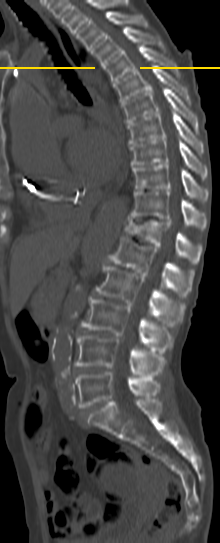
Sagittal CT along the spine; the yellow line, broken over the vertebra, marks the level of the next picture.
The slice is at T5.
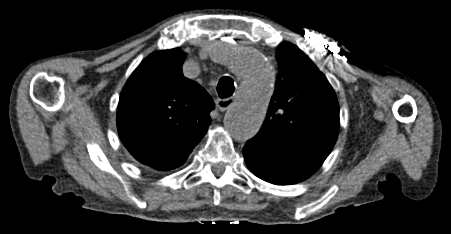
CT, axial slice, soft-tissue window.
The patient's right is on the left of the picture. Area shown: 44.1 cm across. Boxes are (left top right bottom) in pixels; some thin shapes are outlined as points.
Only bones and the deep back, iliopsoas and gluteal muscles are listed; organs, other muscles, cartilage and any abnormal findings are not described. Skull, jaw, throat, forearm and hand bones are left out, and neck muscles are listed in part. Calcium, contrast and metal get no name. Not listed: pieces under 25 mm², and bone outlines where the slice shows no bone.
The T5 vertebra is at (201 132 235 162) and (214 189 219 203). Part of T6 at outline 205,166 216,180 222,177 228,166 252,188 246,193 232,183 217,185 210,180 186,188 183,185 185,180 201,172. The left 1st rib is at (269 31 281 45). Left 2nd rib: (297 41 313 59). The left 3rd rib is at (326 74 339 90). Left 4th rib: (340 109 347 126). Left 5th rib: (322 151 336 171). Left 6th rib at outline 238,158 251,174 262,181 276,186 298,184 304,190 298,194 262,191 237,172 235,163. Right 1st rib at (157 29 181 48). Right 2nd rib: (126 55 141 76). Right 3rd rib at (111 94 118 111). Right 4th rib: (109 131 118 148). The right 5th rib is at (122 164 139 177). Right 6th rib: outline 196,156 201,160 199,169 189,173 179,187 164,185 163,178 187,168. Sternum: (193 15 254 38). The left humerus is at (393 95 416 122). Right humerus: (29 72 64 110). Left scapula at outline 333,186 336,187 336,190 324,204 302,217 297,216 298,208 320,199. Right scapula at outline 91,140 127,182 129,194 144,204 142,207 127,196 123,184 116,176 102,171 94,163 87,145. Left deep back muscles at (222 186 250 203). Right deep back muscles: (180 183 212 202).